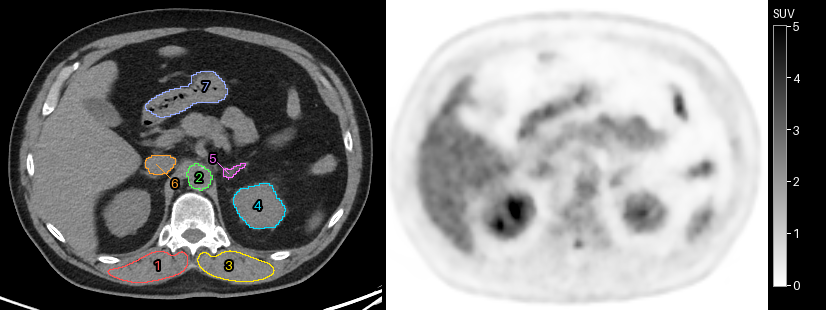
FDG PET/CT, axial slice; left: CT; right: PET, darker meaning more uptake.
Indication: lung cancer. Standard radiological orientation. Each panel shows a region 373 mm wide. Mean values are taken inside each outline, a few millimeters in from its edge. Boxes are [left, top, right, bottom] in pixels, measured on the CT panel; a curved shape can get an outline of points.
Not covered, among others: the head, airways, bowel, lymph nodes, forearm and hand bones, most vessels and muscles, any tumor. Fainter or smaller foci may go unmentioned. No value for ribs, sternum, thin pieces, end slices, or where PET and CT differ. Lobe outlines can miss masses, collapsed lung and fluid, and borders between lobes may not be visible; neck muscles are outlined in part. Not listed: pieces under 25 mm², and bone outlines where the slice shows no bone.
Abdominal level.
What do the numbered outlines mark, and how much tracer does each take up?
1: right deep back muscles, SUVmean about 0.6
2: aorta, SUVmean about 1.8
3: left deep back muscles, SUVmean about 0.6
4: left kidney, SUVmean about 2.3
5: left adrenal gland
6: inferior vena cava, SUVmean about 1.8
7: stomach, SUVmean about 1.4
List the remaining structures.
Right adrenal gland: [140, 171, 156, 179]
Gallbladder: [85, 98, 121, 125]; SUVmean about 0.8
Right kidney: [105, 189, 150, 236]; SUVmean about 3.8
Liver: [34, 60, 141, 251] and [159, 46, 185, 56]; SUVmean about 2.1
Pancreas: [182, 112, 228, 144]; SUVmean about 1.5
Spleen: [306, 211, 322, 231]
Portal and splenic vein: [153, 132, 175, 147] and [214, 141, 230, 151]
Vertebra: [168, 194, 219, 252]; SUVmean about 1.7
Right ribs: [43, 103, 52, 114] and [27, 155, 33, 174] and [47, 224, 63, 241] and [159, 226, 171, 244] and [99, 257, 118, 262]
Left ribs: [345, 132, 351, 150] and [329, 211, 342, 226] and [215, 228, 229, 245] and [271, 252, 288, 259]
On PET there is increased uptake at [109, 219, 117, 230] and [122, 199, 136, 221], in or next to the right kidney (brightest of these: peak over SUV 5, where the scale ends).